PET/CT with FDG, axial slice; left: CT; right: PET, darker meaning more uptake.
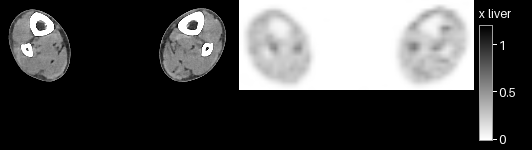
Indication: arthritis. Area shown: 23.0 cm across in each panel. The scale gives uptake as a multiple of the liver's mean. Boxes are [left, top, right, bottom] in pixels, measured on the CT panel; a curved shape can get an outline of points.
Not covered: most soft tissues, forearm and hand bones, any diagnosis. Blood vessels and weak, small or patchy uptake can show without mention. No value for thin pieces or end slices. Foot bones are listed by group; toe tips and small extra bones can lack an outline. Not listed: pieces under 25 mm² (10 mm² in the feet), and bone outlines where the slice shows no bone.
Lower legs.
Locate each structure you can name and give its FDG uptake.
| Structure | Location | Uptake |
|---|---|---|
| left fibula | [201, 43, 213, 55] | - |
| right fibula | [22, 43, 32, 57] | - |
| left tibia | [178, 10, 205, 36] | mean uptake 0.1 times the liver's |
| right tibia | [29, 12, 53, 36] | mean uptake 0.1 times the liver's |